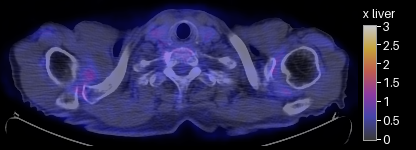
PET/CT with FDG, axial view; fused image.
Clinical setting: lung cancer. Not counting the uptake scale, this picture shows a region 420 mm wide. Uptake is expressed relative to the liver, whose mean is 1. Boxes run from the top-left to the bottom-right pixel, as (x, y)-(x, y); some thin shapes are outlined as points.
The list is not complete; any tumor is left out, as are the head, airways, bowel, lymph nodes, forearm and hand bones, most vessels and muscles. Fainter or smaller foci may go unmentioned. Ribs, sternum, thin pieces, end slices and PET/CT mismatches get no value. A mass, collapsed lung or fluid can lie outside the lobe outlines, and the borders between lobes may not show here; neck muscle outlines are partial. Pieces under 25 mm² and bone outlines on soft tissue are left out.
Level of the thoracic inlet.
On this slice:
- Right thyroid lobe: (162, 32)-(166, 41)
- Left deep back muscles: (188, 83)-(210, 105); mean uptake 0.3 times the liver's
- Right deep back muscles: (154, 83)-(175, 105); mean uptake 0.3 times the liver's
- Left clavicle: outline (233, 36) (244, 45) (252, 66) (267, 86) (266, 89) (258, 88) (250, 82) (241, 57) (232, 42)
- Right clavicle: outline (122, 58) (125, 68) (117, 86) (104, 96) (92, 102) (87, 101) (82, 95) (83, 86) (102, 83); mean uptake 0.5 times the liver's
- Left humerus: (281, 46)-(319, 88); mean uptake 0.1 times the liver's
- Right humerus: (46, 47)-(78, 88); mean uptake 0.2 times the liver's
- Left scapula: (284, 97)-(310, 113) and (262, 59)-(274, 86)
- Right scapula: (57, 83)-(78, 108)
- Vertebrae (parts of two levels): (164, 48)-(197, 72) and (190, 68)-(200, 72) and (150, 73)-(163, 86) and (200, 73)-(214, 85); mean uptake 0.7 times the liver's
- Right ribs: (134, 61)-(148, 70) and (138, 71)-(153, 83)
- Left ribs: (219, 57)-(235, 68) and (209, 69)-(230, 82)